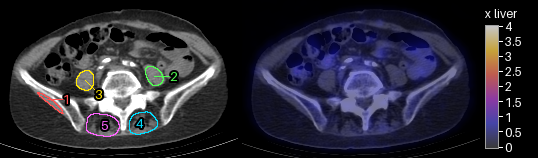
[18F]FDG PET/CT, transverse slice; left: CT; right: fused PET/CT.
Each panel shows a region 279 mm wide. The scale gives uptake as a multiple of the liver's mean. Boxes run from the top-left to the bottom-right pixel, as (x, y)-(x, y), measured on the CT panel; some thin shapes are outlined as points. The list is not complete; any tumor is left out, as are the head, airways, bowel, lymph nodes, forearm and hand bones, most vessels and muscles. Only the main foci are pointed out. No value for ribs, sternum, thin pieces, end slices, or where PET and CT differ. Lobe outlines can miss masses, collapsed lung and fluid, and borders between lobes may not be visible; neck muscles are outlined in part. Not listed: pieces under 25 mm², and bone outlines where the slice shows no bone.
Lower abdomen, at the iliac crests.
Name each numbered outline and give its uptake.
1: right gluteus medius
2: left psoas, mean uptake 0.3 times the liver's
3: right psoas, mean uptake 0.3 times the liver's
4: left deep back muscles, mean uptake 0.3 times the liver's
5: right deep back muscles, mean uptake 0.2 times the liver's
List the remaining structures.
Left common iliac artery: (122, 60)-(133, 65)
Right common iliac artery: (102, 58)-(108, 62)
Left common iliac vein: (107, 64)-(121, 68)
Right common iliac vein: (96, 68)-(102, 77)
Left ilium: outline (210, 67) (214, 70) (211, 76) (205, 83) (188, 92) (170, 119) (164, 123) (162, 108) (166, 96); mean uptake 0.4 times the liver's
Right ilium: outline (20, 70) (24, 70) (42, 86) (74, 101) (83, 118) (80, 129) (73, 126) (64, 110) (54, 100) (28, 84); mean uptake 0.5 times the liver's
Sacrum: (86, 98)-(109, 107) and (148, 92)-(157, 99)
Vertebra: (102, 71)-(139, 97) and outline (133, 97) (140, 102) (141, 106) (135, 108) (127, 116) (125, 128) (121, 129) (120, 118) (109, 111) (103, 111) (103, 108) (110, 102) (114, 107) (124, 110) (130, 105); mean uptake 0.6 times the liver's